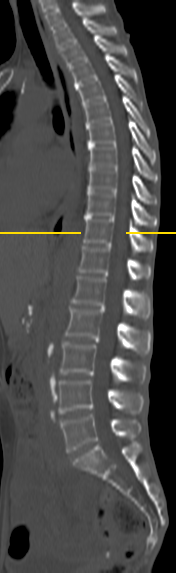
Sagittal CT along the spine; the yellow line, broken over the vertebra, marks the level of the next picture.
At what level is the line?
The line crosses the T11 vertebral body.
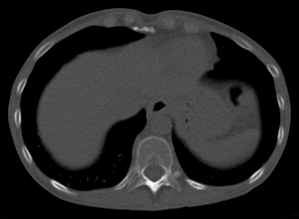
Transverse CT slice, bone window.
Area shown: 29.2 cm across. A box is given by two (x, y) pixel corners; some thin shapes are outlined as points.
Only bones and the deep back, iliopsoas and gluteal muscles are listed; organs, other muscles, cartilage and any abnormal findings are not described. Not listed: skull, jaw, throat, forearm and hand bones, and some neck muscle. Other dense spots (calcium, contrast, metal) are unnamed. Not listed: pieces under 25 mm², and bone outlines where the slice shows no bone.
| Structure | Location |
|---|---|
| T11 vertebra | (126, 135)-(179, 193) |
| left 6th rib | (234, 38)-(250, 50) |
| left 7th rib | (266, 64)-(278, 76) |
| left 8th rib | (277, 94)-(284, 108) |
| left 9th rib | (279, 126)-(282, 143) |
| left 10th rib | (249, 166)-(264, 182) |
| left 11th rib | (186, 179)-(207, 189) and (174, 170)-(179, 176) |
| right 6th rib | (35, 41)-(53, 57) |
| right 7th rib | (17, 78)-(25, 93) |
| right 8th rib | (14, 109)-(19, 125) |
| right 9th rib | (22, 144)-(31, 162) |
| right 10th rib | (49, 180)-(73, 193) |
| right 11th rib | (112, 168)-(134, 190) |
| left deep back muscles | (159, 188)-(208, 207) |
| right deep back muscles | (106, 189)-(150, 207) |